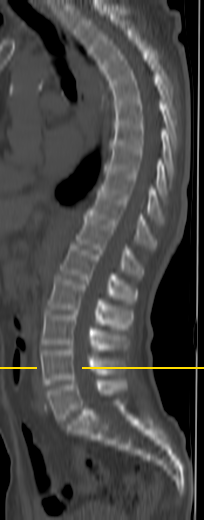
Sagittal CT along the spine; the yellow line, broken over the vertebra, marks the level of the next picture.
The slice is at L4.
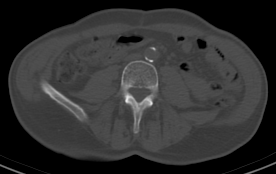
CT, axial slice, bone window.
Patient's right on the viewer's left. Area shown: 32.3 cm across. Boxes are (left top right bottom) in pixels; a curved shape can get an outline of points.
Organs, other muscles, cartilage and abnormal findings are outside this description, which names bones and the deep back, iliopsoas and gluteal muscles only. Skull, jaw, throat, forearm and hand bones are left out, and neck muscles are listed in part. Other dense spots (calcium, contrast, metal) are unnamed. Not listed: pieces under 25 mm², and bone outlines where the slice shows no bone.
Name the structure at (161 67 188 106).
Left psoas.
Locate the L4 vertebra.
At (119 61 157 132).
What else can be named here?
Right psoas: (80 67 117 101)
Right ilium: outline 42,82 46,82 79,106 85,117 80,120 44,92 41,88
Right deep back muscles: (90 106 131 146)
Left deep back muscles: (143 110 188 148)